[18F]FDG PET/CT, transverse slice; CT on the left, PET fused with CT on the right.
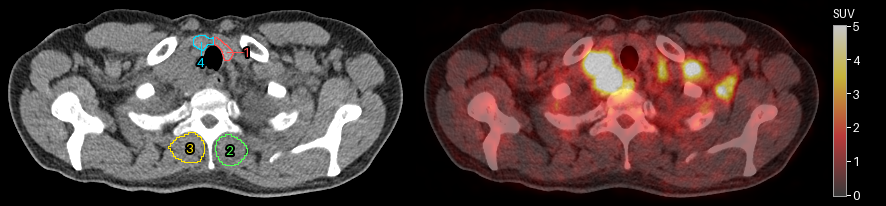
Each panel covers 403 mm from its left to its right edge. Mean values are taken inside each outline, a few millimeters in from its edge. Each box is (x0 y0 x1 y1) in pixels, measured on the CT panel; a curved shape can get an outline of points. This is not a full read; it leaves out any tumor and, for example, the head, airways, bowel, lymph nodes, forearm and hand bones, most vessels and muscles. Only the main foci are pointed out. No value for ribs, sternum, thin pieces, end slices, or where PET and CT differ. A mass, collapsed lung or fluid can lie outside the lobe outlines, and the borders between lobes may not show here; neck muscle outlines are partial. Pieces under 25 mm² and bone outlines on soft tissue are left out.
The slice passes through the thoracic inlet.
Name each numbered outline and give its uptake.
1: left thyroid lobe
2: left deep back muscles, SUVmean 0.8
3: right deep back muscles, SUVmean 0.7
4: right thyroid lobe
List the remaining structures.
Left clavicle: (239 35 268 62); SUVmean 1.2
Right clavicle: (147 36 177 66); SUVmean 0.8
Left scapula: outline 346,102 357,105 360,114 343,125 337,152 339,171 329,175 330,155 327,150 311,147 293,151 318,138 337,108; SUVmean 0.9
Right scapula: (51 92 106 169); SUVmean 1.1
Vertebrae (parts of two levels): (191 88 225 106) and outline 217,108 224,108 227,118 241,128 242,133 227,130 219,133 210,144 210,153 205,139 195,130 174,135 174,128 189,119 193,110 and (208 162 213 167); SUVmean 1.6
Right ribs: (136 85 154 98) and outline 187,104 189,110 183,117 165,121 158,128 142,127 130,116 137,114 163,117
Left ribs: (268 83 284 96) and (229 103 238 115) and (270 112 297 130)
A focus of increased uptake lies in the lower neck, right of the midline, next to the spine and the right clavicle, at (166 50 217 94); peak above SUV 5, the top of the scale. A focus of increased uptake lies in the lower neck, left of the midline, next to the left clavicle, at (266 59 287 80); peak above SUV 5, the top of the scale. Focal uptake in the lower neck, left of the midline, at (300 76 319 99): peak above SUV 5, the top of the scale. There is a focus of increased uptake in the lower neck, left of the midline (peak SUV 4.3 in this picture), at (242 59 250 79).